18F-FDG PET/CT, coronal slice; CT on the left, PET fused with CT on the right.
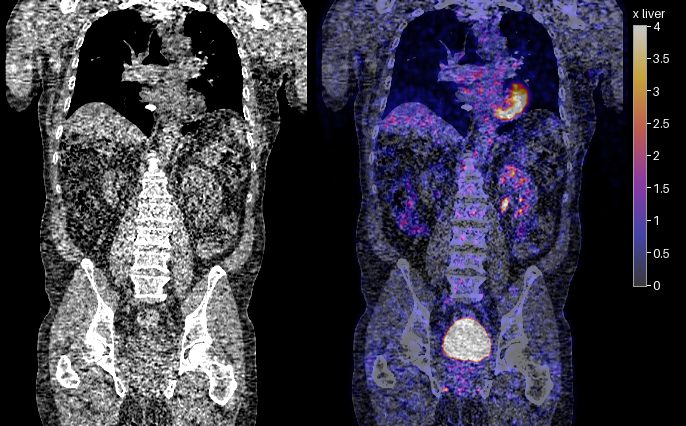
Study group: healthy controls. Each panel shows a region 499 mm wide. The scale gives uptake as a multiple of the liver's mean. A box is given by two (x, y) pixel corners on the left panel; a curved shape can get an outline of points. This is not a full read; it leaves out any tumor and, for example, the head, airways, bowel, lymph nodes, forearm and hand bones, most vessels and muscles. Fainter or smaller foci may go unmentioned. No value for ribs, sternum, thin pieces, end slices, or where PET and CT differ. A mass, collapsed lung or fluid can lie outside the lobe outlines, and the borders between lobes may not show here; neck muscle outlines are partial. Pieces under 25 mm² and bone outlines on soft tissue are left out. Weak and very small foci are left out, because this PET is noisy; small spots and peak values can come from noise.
The plane lies in the middle of the trunk.
On this slice:
Right adrenal: (133, 146)-(137, 150)
Left kidney: (182, 167)-(221, 227); about 1.1 x liver
Right kidney: (101, 171)-(117, 207)
Liver: (65, 104)-(143, 145); here 0.9 times the whole liver's mean
Lower lobe of the left lung: (207, 101)-(242, 116) and (182, 123)-(199, 137)
Lower lobe of the right lung: (66, 83)-(151, 137); about 0.5 x liver
Middle lobe of the right lung: (75, 73)-(127, 88); about 0.2 x liver
Upper lobe of the left lung: (184, 13)-(242, 103); about 0.4 x liver
Upper lobe of the right lung: (77, 10)-(148, 75); about 0.3 x liver
Pancreas: (199, 151)-(213, 167); about 0.8 x liver
Spleen: (230, 120)-(244, 145); about 0.5 x liver
Heart muscle: (188, 95)-(203, 118); peak above the display maximum of 4 x liver
Left atrium: (152, 78)-(184, 110); about 1.1 x liver
Aorta: (159, 122)-(179, 166) and (169, 38)-(189, 53); about 0.8 x liver
Pulmonary artery: (127, 66)-(160, 78) and (176, 56)-(193, 68); about 0.9 x liver
Left gluteus maximus: (216, 419)-(226, 425)
Right gluteus maximus: (58, 395)-(79, 425) and (51, 337)-(55, 346); about 0.3 x liver
Left gluteus medius: (212, 280)-(240, 359); about 0.2 x liver
Right gluteus medius: (53, 269)-(88, 356); about 0.3 x liver
Left gluteus minimus: outline (209, 306) (212, 306) (215, 310) (215, 325) (226, 356) (224, 361) (220, 358) (206, 321) (206, 310); about 0.3 x liver
Right gluteus minimus: outline (90, 297) (93, 297) (93, 302) (95, 303) (93, 318) (79, 341) (75, 352) (68, 356) (66, 353) (77, 339); about 0.4 x liver
Left iliopsoas muscle: (171, 203)-(205, 312); about 0.2 x liver
Right psoas muscle: (110, 201)-(135, 282); about 0.2 x liver
Right iliopsoas muscle: (94, 271)-(116, 306); about 0.2 x liver
Left iliac bone and acetabulum: outline (213, 266) (219, 266) (226, 276) (224, 274) (217, 281) (205, 310) (206, 331) (211, 343) (210, 346) (197, 346) (190, 352) (185, 353) (187, 359) (195, 366) (193, 369) (186, 369) (180, 375) (178, 370) (183, 334) (185, 333) (185, 318) (204, 298) (208, 275); about 0.3 x liver
Left ischiopubic ramus and ischium: (164, 381)-(175, 399); about 0.3 x liver
Right iliac bone, acetabulum and ischium: outline (82, 259) (88, 259) (91, 262) (96, 289) (103, 301) (111, 309) (111, 333) (112, 343) (114, 344) (112, 345) (114, 347) (112, 351) (114, 359) (112, 361) (114, 362) (114, 375) (120, 379) (125, 388) (123, 396) (119, 396) (117, 393) (115, 381) (108, 370) (97, 364) (96, 360) (103, 353) (100, 345) (86, 340) (85, 335) (94, 318) (97, 303) (93, 288) (80, 265); about 0.3 x liver
Left femur: (188, 343)-(235, 405); about 0.1 x liver
Right femur: (56, 356)-(78, 387) and (82, 340)-(104, 362); about 0.1 x liver
Left scapula: (238, 0)-(268, 28); about 0.6 x liver
Right scapula: (60, 0)-(78, 12); about 0.4 x liver
Vertebrae (parts of 10 levels): (151, 0)-(172, 14) and (154, 13)-(166, 18) and (148, 105)-(153, 106) and (146, 105)-(154, 110) and (144, 158)-(163, 175) and (140, 180)-(168, 197) and (136, 203)-(171, 222) and (134, 227)-(170, 246) and (131, 250)-(168, 271) and (130, 274)-(168, 298); about 0.8 x liver
Right ribs: (119, 0)-(146, 8) and (96, 9)-(106, 15) and (82, 22)-(90, 30) and (76, 38)-(82, 47) and (72, 57)-(78, 66) and (69, 78)-(74, 88) and (63, 98)-(69, 110) and (56, 126)-(62, 138) and (52, 152)-(56, 163) and (56, 184)-(60, 192)
Left ribs: (183, 0)-(205, 11) and (216, 13)-(226, 21) and (232, 29)-(238, 37) and (238, 48)-(243, 56) and (242, 69)-(246, 77) and (243, 88)-(248, 100) and (244, 107)-(248, 119) and (247, 133)-(252, 145) and (251, 162)-(254, 170) and (247, 193)-(250, 201)
On PET there is increased uptake at (185, 198)-(192, 211), (193, 170)-(198, 176) and (203, 179)-(210, 185), in or next to the left kidney (highest among them: peak above the display maximum of 4 x liver).
Further areas of uptake in the abdomen or pelvis: (127, 318)-(174, 361); peak above the display maximum of 4 x liver.